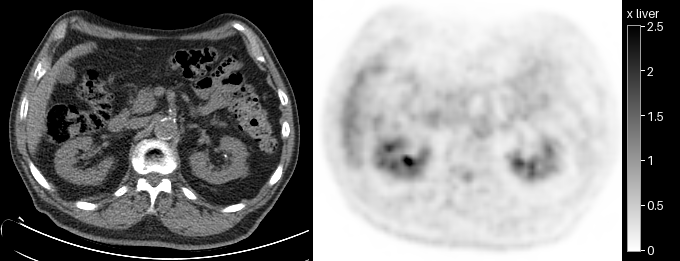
18F-FDG PET/CT, axial slice; CT on the left, PET in inverted gray scale on the right.
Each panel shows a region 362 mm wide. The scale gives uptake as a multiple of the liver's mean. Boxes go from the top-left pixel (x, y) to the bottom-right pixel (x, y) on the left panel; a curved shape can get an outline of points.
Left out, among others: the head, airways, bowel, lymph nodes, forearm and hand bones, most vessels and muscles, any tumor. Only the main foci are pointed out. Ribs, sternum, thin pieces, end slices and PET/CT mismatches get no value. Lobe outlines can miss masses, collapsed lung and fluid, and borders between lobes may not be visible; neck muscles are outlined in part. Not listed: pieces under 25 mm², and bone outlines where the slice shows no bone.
Abdominal level.
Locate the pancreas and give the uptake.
At (131, 86) to (156, 112) and (212, 118) to (226, 126); about 0.6 x liver.
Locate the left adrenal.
At (187, 124) to (198, 129).
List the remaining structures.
Gallbladder: (58, 66) to (75, 83); about 0.6 x liver
Right paraspinal muscles: (88, 193) to (147, 226); about 0.3 x liver
Aorta: (154, 117) to (176, 139); about 0.8 x liver
Right ribs: (21, 98) to (26, 116) and (30, 162) to (47, 187) and (114, 187) to (125, 195) and (76, 202) to (95, 209)
Left ribs: (278, 90) to (286, 104) and (283, 122) to (288, 136) and (270, 166) to (282, 183) and (183, 189) to (196, 199) and (223, 204) to (244, 211)
Left kidney: (190, 136) to (248, 184); about 1.1 x liver
Liver: outline (89, 41) (95, 43) (95, 48) (72, 58) (59, 71) (45, 108) (45, 131) (34, 154) (31, 154) (27, 145) (26, 127) (28, 108) (37, 86) (64, 53) (73, 46); here 1.0 times the whole liver's mean
IVC: (127, 117) to (147, 129)
Vertebrae (parts of two levels): (137, 179) to (143, 190) and (163, 180) to (170, 191) and outline (144, 183) (153, 188) (163, 183) (167, 187) (167, 191) (160, 190) (156, 194) (151, 206) (151, 196) (149, 192) (145, 189) (141, 189)
Right kidney: (54, 136) to (113, 184); about 1.1 x liver
Left paraspinal muscles: (158, 194) to (222, 232); about 0.3 x liver
On PET there is increased uptake at (90, 157) to (100, 165), in or next to the right kidney (peak above the display maximum of 2.5 x liver).